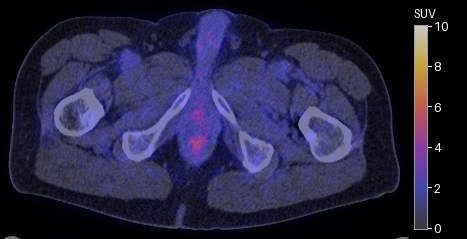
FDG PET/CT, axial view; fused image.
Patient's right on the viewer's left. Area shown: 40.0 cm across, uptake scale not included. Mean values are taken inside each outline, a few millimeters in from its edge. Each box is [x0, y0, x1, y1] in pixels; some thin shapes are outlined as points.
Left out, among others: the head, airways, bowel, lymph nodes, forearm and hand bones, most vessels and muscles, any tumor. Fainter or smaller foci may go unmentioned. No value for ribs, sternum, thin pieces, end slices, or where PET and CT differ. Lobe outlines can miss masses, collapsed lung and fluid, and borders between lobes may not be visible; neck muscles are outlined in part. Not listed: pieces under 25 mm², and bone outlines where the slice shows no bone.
Pelvis.
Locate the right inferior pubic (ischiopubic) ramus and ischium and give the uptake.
Outline 188,88 190,93 186,102 166,123 150,155 140,161 128,158 122,147 124,134 152,128; SUVmean 1.4.
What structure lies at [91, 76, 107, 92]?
Right iliopsoas.
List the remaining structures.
Left femur: [298, 107, 352, 161]; SUVmean 1.1
Left gluteus maximus: [210, 160, 361, 210]; SUVmean 0.7
Right femur: [54, 88, 103, 137]; SUVmean 1.1
Right gluteus maximus: [40, 142, 169, 196]; SUVmean 0.7
Left inferior pubic (ischiopubic) ramus and ischium: outline 211,88 226,100 239,129 272,146 269,162 260,170 250,172 242,162 244,154 236,133 219,112; SUVmean 1.5
Left iliopsoas: [294, 85, 315, 107]; SUVmean 1.0
There is increased uptake outside the named organs at [192, 140, 202, 149] (peak SUV 5.1 in this picture).